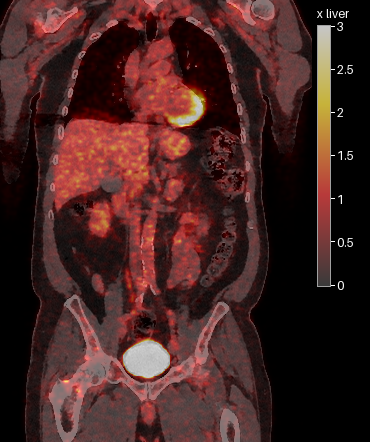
PET/CT with FDG, coronal slice; fused image.
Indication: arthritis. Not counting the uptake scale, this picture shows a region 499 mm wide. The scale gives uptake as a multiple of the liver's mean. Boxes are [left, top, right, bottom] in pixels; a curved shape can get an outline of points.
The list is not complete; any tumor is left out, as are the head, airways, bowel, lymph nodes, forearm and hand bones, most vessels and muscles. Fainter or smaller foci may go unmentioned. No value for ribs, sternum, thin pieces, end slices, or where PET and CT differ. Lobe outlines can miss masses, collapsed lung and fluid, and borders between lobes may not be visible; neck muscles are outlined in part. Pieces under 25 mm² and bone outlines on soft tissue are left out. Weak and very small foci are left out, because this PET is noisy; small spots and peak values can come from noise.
The plane lies in the middle of the trunk.
[{"structure": "bladder", "location": "[126, 345, 167, 377]", "uptake": "peak above the display maximum of 3 x liver"}, {"structure": "left kidney", "location": "[196, 219, 207, 232]"}, {"structure": "right kidney", "location": "[89, 202, 108, 234]", "uptake": "about 1.3 x liver"}, {"structure": "liver", "location": "[54, 119, 148, 209]", "uptake": "here 1.1 times the whole liver's mean"}, {"structure": "lower lobe of the left lung", "location": "[194, 119, 239, 135]"}, {"structure": "lower lobe of the right lung", "location": "[79, 110, 127, 121] and [65, 116, 70, 123]"}, {"structure": "middle lobe of the right lung", "location": "[66, 82, 127, 116]", "uptake": "about 0.2 x liver"}, {"structure": "upper lobe of the left lung", "location": "[169, 17, 237, 119]", "uptake": "about 0.3 x liver"}, {"structure": "upper lobe of the right lung", "location": "[76, 21, 137, 83]", "uptake": "about 0.2 x liver"}, {"structure": "pancreas", "location": "[160, 161, 179, 176] and [129, 180, 140, 195]", "uptake": "about 0.8 x liver"}, {"structure": "stomach with its contents", "location": "[159, 130, 190, 158]", "uptake": "about 1.2 x liver"}, {"structure": "heart muscle", "location": "outline 183,86 196,92 203,104 203,111 199,118 192,123 175,126 169,123 168,116 172,120 184,120 195,109 194,102 189,95 175,93 176,89", "uptake": "about 2.8 x liver"}, {"structure": "left atrium", "location": "[136, 84, 173, 115]", "uptake": "about 0.9 x liver"}, {"structure": "right atrium", "location": "[139, 112, 143, 115]"}, {"structure": "left ventricle", "location": "[168, 92, 194, 119]", "uptake": "about 1.1 x liver"}, {"structure": "aorta", "location": "[140, 209, 156, 277] and [145, 42, 171, 60]", "uptake": "about 0.9 x liver"}, {"structure": "left iliac artery", "location": "outline 168,310 172,313 171,327 174,333 175,341 171,339 171,326 169,325 169,318 166,314 166,311"}, {"structure": "left common iliac artery", "location": "[148, 280, 159, 295]", "uptake": "about 0.7 x liver"}, {"structure": "right iliac artery", "location": "[135, 281, 147, 309] and [122, 311, 134, 320]"}, {"structure": "left external iliac vein", "location": "[168, 340, 176, 354]"}, {"structure": "right iliac vein", "location": "[120, 323, 126, 336]"}, {"structure": "right common iliac vein", "location": "[135, 286, 140, 292]"}, {"structure": "IVC", "location": "[129, 204, 140, 279] and [133, 122, 146, 126]", "uptake": "about 0.7 x liver"}, {"structure": "portal or splenic vein", "location": "[160, 170, 165, 178]"}, {"structure": "pulmonary artery", "location": "[141, 61, 168, 78]", "uptake": "about 0.9 x liver"}, {"structure": "left gluteus medius", "location": "[222, 315, 246, 364]", "uptake": "about 0.2 x liver"}, {"structure": "right gluteus medius", "location": "[45, 311, 70, 379]", "uptake": "about 0.2 x liver"}, {"structure": "left gluteus minimus", "location": "[210, 322, 228, 369]", "uptake": "about 0.2 x liver"}, {"structure": "right gluteus minimus", "location": "outline 72,316 76,318 81,331 81,350 76,359 60,372 65,363 68,362 70,355 73,339", "uptake": "about 0.2 x liver"}, {"structure": "left iliopsoas muscle", "location": "[176, 306, 213, 356] and [208, 375, 223, 410]", "uptake": "about 0.2 x liver"}, {"structure": "right iliopsoas muscle", "location": "[82, 283, 121, 354]", "uptake": "about 0.2 x liver"}, {"structure": "left acetabulum and pubis", "location": "outline 188,357 193,360 191,374 182,377 178,381 168,382 151,399 147,390 147,383 158,380 168,372 169,368 179,365", "uptake": "about 0.5 x liver"}, {"structure": "left iliac bone", "location": "outline 219,301 223,301 228,305 228,311 223,313 212,328 207,341 207,356 204,360 197,360 196,345 199,335", "uptake": "about 0.5 x liver"}, {"structure": "right iliac bone, acetabulum and pubis", "location": "outline 74,293 78,297 81,310 92,328 100,349 107,356 115,357 122,369 133,380 145,383 146,396 143,399 140,399 125,382 110,382 105,379 101,368 85,359 86,342 79,322 73,313 63,305 63,302", "uptake": "about 0.5 x liver"}, {"structure": "left femur", "location": "[220, 407, 239, 441] and [196, 365, 207, 379]", "uptake": "about 0.2 x liver"}, {"structure": "right femur", "location": "[49, 361, 104, 441]", "uptake": "about 0.4 x liver"}, {"structure": "left humerus", "location": "[250, 0, 273, 19]", "uptake": "about 0.3 x liver"}, {"structure": "right humerus", "location": "[35, 12, 43, 24]"}, {"structure": "left scapula", "location": "[226, 0, 254, 23]", "uptake": "about 0.6 x liver"}, {"structure": "right scapula", "location": "[41, 5, 76, 30]", "uptake": "about 0.6 x liver"}, {"structure": "vertebra", "location": "[145, 0, 160, 6]"}, {"structure": "right ribs", "location": "[106, 20, 117, 26] and [89, 32, 100, 39] and [77, 51, 84, 58] and [72, 70, 76, 76] and [68, 87, 72, 95] and [62, 106, 67, 115] and [58, 125, 62, 139] and [53, 154, 57, 164] and [51, 184, 53, 190] and [48, 210, 52, 219]"}, {"structure": "left ribs", "location": "[186, 16, 199, 24] and [204, 27, 213, 35] and [219, 45, 225, 51] and [227, 62, 231, 73] and [230, 84, 234, 93] and [236, 104, 241, 114] and [240, 127, 245, 141] and [246, 161, 248, 170] and [244, 192, 248, 201]"}]